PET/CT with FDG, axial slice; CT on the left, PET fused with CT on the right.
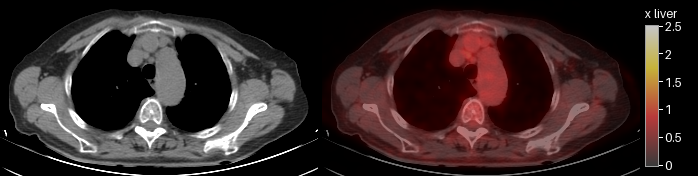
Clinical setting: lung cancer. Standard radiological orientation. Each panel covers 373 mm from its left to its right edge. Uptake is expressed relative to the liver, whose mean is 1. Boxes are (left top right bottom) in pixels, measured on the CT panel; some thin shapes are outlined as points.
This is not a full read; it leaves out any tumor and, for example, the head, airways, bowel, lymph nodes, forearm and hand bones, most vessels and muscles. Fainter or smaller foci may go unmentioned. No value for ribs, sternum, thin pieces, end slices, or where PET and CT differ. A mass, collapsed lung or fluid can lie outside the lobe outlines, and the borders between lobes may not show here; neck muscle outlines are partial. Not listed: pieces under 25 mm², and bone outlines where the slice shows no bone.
Chest.
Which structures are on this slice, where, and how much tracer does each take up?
The left upper lobe is at (166 35 229 130), mean uptake 0.2 times the liver's. The right upper lobe is at (72 32 152 129), mean uptake 0.2 times the liver's. Aorta (157 51 184 105): mean uptake 0.7 times the liver's. Left deep back muscles (154 136 178 150): mean uptake 0.3 times the liver's. The right deep back muscles are at (122 135 145 150), mean uptake 0.4 times the liver's. Left scapula outline 258,102 264,103 266,108 255,114 239,134 236,141 238,148 234,152 227,153 221,146 212,146 206,150 204,148 208,139 233,131 243,121 249,107: mean uptake 0.2 times the liver's. Right scapula at outline 50,103 55,106 60,122 74,134 92,143 95,150 81,151 79,149 78,140 59,123 52,112 41,106. Sternum at (134 21 175 34). The vertebra is at (140 99 162 123) and (135 127 164 146), mean uptake 0.7 times the liver's. Right ribs: (82 31 105 55) and (65 77 71 95) and (70 111 85 128) and (108 125 134 138). The left ribs are at (220 53 232 73) and (229 92 236 110) and (194 126 217 137).